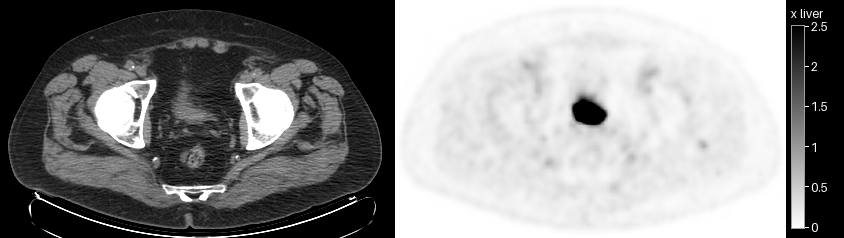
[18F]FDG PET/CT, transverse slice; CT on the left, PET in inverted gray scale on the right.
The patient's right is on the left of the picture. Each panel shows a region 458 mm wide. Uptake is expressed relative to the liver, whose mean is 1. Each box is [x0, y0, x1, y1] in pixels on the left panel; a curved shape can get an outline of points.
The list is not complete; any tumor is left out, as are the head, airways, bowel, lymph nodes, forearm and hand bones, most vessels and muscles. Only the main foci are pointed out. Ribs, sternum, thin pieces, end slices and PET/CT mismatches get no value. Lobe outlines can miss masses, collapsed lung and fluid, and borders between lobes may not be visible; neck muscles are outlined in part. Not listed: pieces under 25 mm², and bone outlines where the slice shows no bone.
Pelvis.
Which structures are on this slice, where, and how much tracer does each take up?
Bladder, [173, 87, 205, 121], peak above the display maximum of 2.5 x liver. Left external iliac or femoral artery: [251, 69, 262, 77]. Right external iliac or femoral artery: [126, 61, 134, 70]. The left external iliac or femoral vein is at [240, 72, 252, 83]. Right external iliac or femoral vein: [135, 66, 145, 76]. The left gluteus maximus is at [224, 147, 343, 205], about 0.2 x liver. The right gluteus maximus is at [46, 150, 163, 205], about 0.2 x liver. Left gluteus medius [299, 98, 337, 151]: about 0.3 x liver. Right gluteus medius, [49, 99, 80, 149], about 0.3 x liver. Left gluteus minimus, outline 310,92 316,95 310,120 295,138 283,141, about 0.2 x liver. Right gluteus minimus outline 77,97 94,124 108,136 108,141 92,137 80,126 75,115: about 0.3 x liver. The left iliopsoas muscle is at [259, 64, 309, 87], about 0.2 x liver. The right iliopsoas muscle is at [89, 62, 129, 82], about 0.3 x liver. Left iliac bone and acetabulum [236, 83, 292, 149]: about 0.2 x liver. The right pelvic bone around the acetabulum is at [101, 80, 155, 147], about 0.3 x liver. Sacrum at [163, 185, 224, 200]. Left femur: [258, 99, 281, 120]. Right femur, [94, 88, 133, 125], about 0.2 x liver.
On PET there is increased uptake at [178, 99, 210, 124], in or next to the bladder (peak above the display maximum of 2.5 x liver).